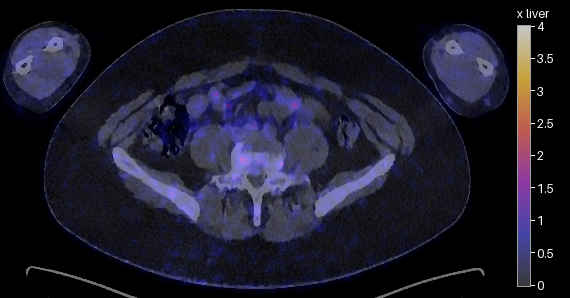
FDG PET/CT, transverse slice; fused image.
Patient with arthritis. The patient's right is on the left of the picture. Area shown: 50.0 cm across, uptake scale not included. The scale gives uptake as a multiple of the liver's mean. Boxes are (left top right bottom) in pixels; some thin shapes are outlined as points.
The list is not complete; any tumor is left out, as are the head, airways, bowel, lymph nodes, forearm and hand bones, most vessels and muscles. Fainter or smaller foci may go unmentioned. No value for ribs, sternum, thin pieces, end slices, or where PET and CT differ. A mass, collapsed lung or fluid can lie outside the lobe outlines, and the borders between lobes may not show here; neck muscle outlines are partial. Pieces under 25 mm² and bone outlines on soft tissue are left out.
Lower abdomen, at the iliac crests.
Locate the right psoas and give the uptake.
At (191 126 231 170); mean uptake 0.3 times the liver's.
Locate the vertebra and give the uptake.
Outline 242,139 246,139 249,148 261,153 280,151 284,159 281,170 285,174 298,174 309,179 307,184 284,189 276,187 265,193 257,225 253,224 249,194 237,187 221,187 215,179 229,172 233,147; mean uptake 0.6 times the liver's.
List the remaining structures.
Right deep back muscles: (203 194 251 236); mean uptake 0.2 times the liver's
Left common iliac artery: (263 125 276 134)
Right iliacus: outline 143,166 155,171 176,175 182,181 182,188 152,176 144,170
Right gluteus medius: outline 121,174 136,178 170,200 180,213 169,213 135,196 124,187; mean uptake 0.2 times the liver's
Left gluteus medius: (346 180 384 204)
Left psoas: (286 126 325 170); mean uptake 0.2 times the liver's
Right common iliac artery: (244 120 256 130)
Left deep back muscles: (264 200 311 239); mean uptake 0.2 times the liver's
Right iliac vein: (232 129 240 137)
Right ilium: outline 113,145 125,150 156,182 191,196 200,208 198,221 193,222 171,199 116,166 110,155; mean uptake 0.6 times the liver's
Left ilium: outline 390,151 395,151 397,156 383,175 348,193 321,218 315,218 313,205 319,197 360,179; mean uptake 0.5 times the liver's